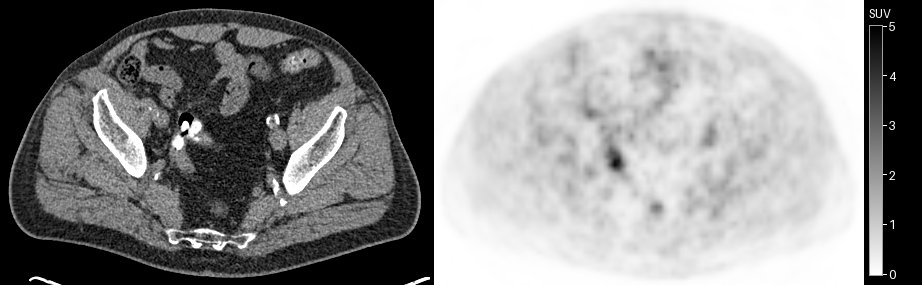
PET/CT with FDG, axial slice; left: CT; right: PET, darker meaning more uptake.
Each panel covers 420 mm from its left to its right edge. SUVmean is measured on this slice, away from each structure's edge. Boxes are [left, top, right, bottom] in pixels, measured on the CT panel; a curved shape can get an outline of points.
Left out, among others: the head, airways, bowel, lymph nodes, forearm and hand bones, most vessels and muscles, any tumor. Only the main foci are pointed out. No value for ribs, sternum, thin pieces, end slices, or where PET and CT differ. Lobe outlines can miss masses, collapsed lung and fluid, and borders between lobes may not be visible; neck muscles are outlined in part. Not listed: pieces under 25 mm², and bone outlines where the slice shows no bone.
Pelvic level.
[{"structure": "left external iliac artery", "location": "[267, 114, 279, 127]"}, {"structure": "right external iliac artery", "location": "[153, 102, 158, 112]"}, {"structure": "left external iliac vein", "location": "[270, 127, 286, 149]", "uptake": "SUVmean about 2.0"}, {"structure": "right external iliac vein", "location": "[154, 110, 169, 127]"}, {"structure": "left gluteus maximus", "location": "outline 370,202 384,205 383,215 370,223 294,241 266,253 251,250 251,244 260,236 302,216", "uptake": "SUVmean about 0.8"}, {"structure": "right gluteus maximus", "location": "[36, 177, 166, 246]", "uptake": "SUVmean about 0.6"}, {"structure": "left gluteus medius", "location": "[299, 119, 390, 209]", "uptake": "SUVmean about 0.8"}, {"structure": "right gluteus medius", "location": "[42, 101, 125, 190]", "uptake": "SUVmean about 0.8"}, {"structure": "left gluteus minimus", "location": "outline 360,111 370,114 373,121 359,139 355,152 321,180 314,180 314,174 344,144 350,117", "uptake": "SUVmean about 0.8"}, {"structure": "right gluteus minimus", "location": "outline 70,93 79,94 87,101 90,124 115,156 119,169 86,149 80,140 71,115", "uptake": "SUVmean about 0.9"}, {"structure": "left iliopsoas", "location": "[287, 87, 352, 144]", "uptake": "SUVmean about 0.9"}, {"structure": "right iliopsoas", "location": "[85, 74, 149, 132]", "uptake": "SUVmean about 0.9"}, {"structure": "left ilium", "location": "[283, 107, 346, 193]", "uptake": "SUVmean about 1.2"}, {"structure": "right ilium", "location": "[93, 90, 145, 176]", "uptake": "SUVmean about 1.3"}, {"structure": "sacrum", "location": "[167, 228, 255, 249]", "uptake": "SUVmean about 0.6"}]